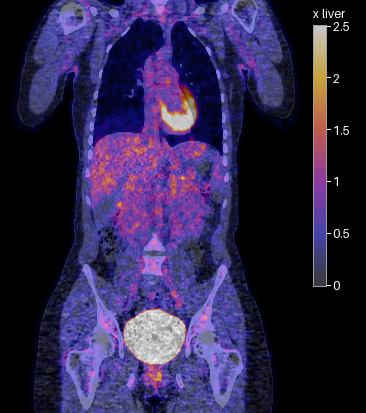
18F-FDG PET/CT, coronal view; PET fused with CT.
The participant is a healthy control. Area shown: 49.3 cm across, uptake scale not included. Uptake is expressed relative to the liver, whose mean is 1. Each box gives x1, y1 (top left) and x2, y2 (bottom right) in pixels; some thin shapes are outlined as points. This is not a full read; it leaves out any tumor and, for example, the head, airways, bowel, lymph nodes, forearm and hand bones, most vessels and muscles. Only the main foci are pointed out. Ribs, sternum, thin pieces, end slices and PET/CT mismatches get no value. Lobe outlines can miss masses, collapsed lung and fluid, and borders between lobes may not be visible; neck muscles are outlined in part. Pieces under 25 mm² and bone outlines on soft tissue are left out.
The plane lies in the middle of the trunk.
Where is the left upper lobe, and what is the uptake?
At x1=172 y1=23 x2=220 y2=119; mean uptake 0.4 times the liver's.
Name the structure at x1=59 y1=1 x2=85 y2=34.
Right humerus, mean uptake 0.4 times the liver's.
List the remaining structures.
Left humerus: x1=231 y1=0 x2=256 y2=33; mean uptake 0.3 times the liver's
Right lower lobe: x1=93 y1=107 x2=143 y2=144; mean uptake 0.4 times the liver's
Pancreas: x1=169 y1=174 x2=192 y2=191; mean uptake 1.1 times the liver's
Right middle lobe: x1=97 y1=83 x2=141 y2=110; mean uptake 0.2 times the liver's
Right ribs: x1=121 y1=26 x2=129 y2=36 and x1=106 y1=44 x2=111 y2=52 and x1=98 y1=69 x2=101 y2=77 and x1=94 y1=91 x2=97 y2=99 and x1=92 y1=107 x2=95 y2=116 and x1=89 y1=122 x2=93 y2=129 and x1=88 y1=135 x2=92 y2=143 and x1=88 y1=149 x2=91 y2=159 and x1=86 y1=168 x2=88 y2=176 and x1=86 y1=196 x2=88 y2=203
Right gluteus minimus: outline 90,293 94,297 96,305 95,323 79,348 73,348 86,324; mean uptake 0.5 times the liver's
Left ilium and acetabulum: outline 222,264 226,268 226,273 214,291 212,304 210,305 210,324 213,327 212,333 214,334 212,336 202,334 198,337 192,337 189,344 190,353 185,356 185,341 192,315 201,307 213,289 217,269; mean uptake 0.7 times the liver's
Right gluteus medius: x1=61 y1=272 x2=89 y2=352; mean uptake 0.4 times the liver's
Left clavicle: x1=196 y1=7 x2=203 y2=14
Left atrium: x1=149 y1=85 x2=177 y2=118; mean uptake 1.1 times the liver's
Right ilium and acetabulum: outline 84,264 90,268 99,298 116,319 122,338 122,358 119,356 119,347 114,340 106,336 95,336 94,328 98,320 97,302 86,274 82,270; mean uptake 0.7 times the liver's
Sacrum: x1=147 y1=280 x2=155 y2=283
Left lower lobe: x1=167 y1=113 x2=221 y2=154; mean uptake 0.3 times the liver's
Urinary bladder: x1=146 y1=344 x2=176 y2=355; peak above 2.5 times the liver's mean, the top of the scale
Left iliopsoas: x1=168 y1=242 x2=213 y2=312; mean uptake 0.4 times the liver's
Liver: x1=89 y1=133 x2=160 y2=230 and x1=182 y1=144 x2=198 y2=151; mean uptake on this slice 1.0 times the whole liver's mean
Left gluteus medius: x1=217 y1=277 x2=242 y2=345; mean uptake 0.4 times the liver's
Right inferior pubic (ischiopubic) ramus: x1=127 y1=373 x2=133 y2=387
Inferior vena cava: x1=142 y1=119 x2=158 y2=145 and x1=142 y1=212 x2=146 y2=225 and x1=141 y1=189 x2=143 y2=194; mean uptake 0.9 times the liver's
Left gluteus minimus: outline 215,297 218,299 220,320 230,341 230,346 225,346 213,324 211,305; mean uptake 0.5 times the liver's
Aorta: x1=154 y1=195 x2=162 y2=232 and x1=158 y1=51 x2=171 y2=63; mean uptake 0.8 times the liver's
Right iliopsoas: x1=92 y1=239 x2=139 y2=314; mean uptake 0.4 times the liver's
Right femur: x1=66 y1=334 x2=113 y2=409; mean uptake 0.5 times the liver's
Right clavicle: x1=109 y1=9 x2=117 y2=17
Right atrium: x1=144 y1=98 x2=157 y2=121; mean uptake 0.8 times the liver's
Vertebrae (parts of four levels): x1=150 y1=0 x2=166 y2=3 and x1=154 y1=6 x2=163 y2=14 and x1=144 y1=233 x2=165 y2=249 and x1=142 y1=256 x2=165 y2=274; mean uptake 0.9 times the liver's
Left femur: x1=194 y1=332 x2=242 y2=408; mean uptake 0.4 times the liver's
Left ventricle: x1=164 y1=103 x2=187 y2=128; above 2.5 times the liver's mean, the top of the scale
Stomach: x1=164 y1=146 x2=206 y2=179; mean uptake 0.7 times the liver's
Left ribs: x1=188 y1=26 x2=195 y2=36 and x1=206 y1=47 x2=210 y2=53 and x1=216 y1=70 x2=219 y2=78 and x1=221 y1=94 x2=223 y2=102 and x1=222 y1=113 x2=224 y2=122 and x1=223 y1=130 x2=226 y2=138 and x1=223 y1=144 x2=226 y2=151 and x1=223 y1=157 x2=226 y2=164 and x1=225 y1=173 x2=228 y2=181 and x1=223 y1=199 x2=226 y2=207
Left scapula: x1=221 y1=3 x2=228 y2=12
Left inferior pubic (ischiopubic) ramus: x1=175 y1=373 x2=182 y2=387
Left iliac vein: outline 161,267 166,268 171,278 179,296 180,307 178,307 174,297 164,283; mean uptake 0.8 times the liver's
Right upper lobe: x1=101 y1=21 x2=152 y2=85; mean uptake 0.2 times the liver's
Right iliac vein: x1=131 y1=267 x2=141 y2=293
Pulmonary artery: x1=150 y1=66 x2=177 y2=81; mean uptake 0.8 times the liver's
Myocardium: outline 178,100 183,100 189,105 193,114 193,122 187,132 176,135 164,129 161,119 165,120 166,125 172,129 181,129 186,125 188,122 187,111; peak above 2.5 times the liver's mean, the top of the scale
Right scapula: x1=90 y1=7 x2=96 y2=15
Spleen: outline 199,145 204,146 205,151 215,152 220,160 222,185 218,203 214,201 212,194 211,174 213,164 203,162 193,153; mean uptake 0.6 times the liver's
On PET there is increased uptake at x1=123 y1=309 x2=184 y2=364, in or next to the urinary bladder (peak above 2.5 times the liver's mean, the top of the scale). The bladder's area of uptake on PET is larger than its outline on the CT.